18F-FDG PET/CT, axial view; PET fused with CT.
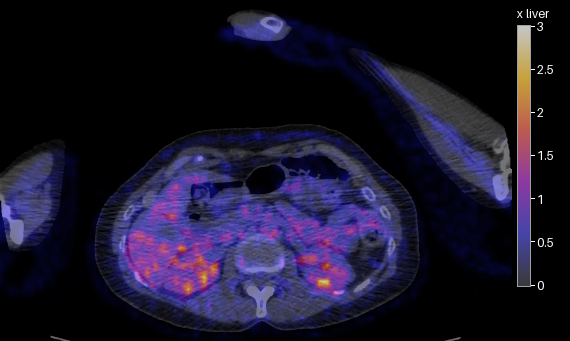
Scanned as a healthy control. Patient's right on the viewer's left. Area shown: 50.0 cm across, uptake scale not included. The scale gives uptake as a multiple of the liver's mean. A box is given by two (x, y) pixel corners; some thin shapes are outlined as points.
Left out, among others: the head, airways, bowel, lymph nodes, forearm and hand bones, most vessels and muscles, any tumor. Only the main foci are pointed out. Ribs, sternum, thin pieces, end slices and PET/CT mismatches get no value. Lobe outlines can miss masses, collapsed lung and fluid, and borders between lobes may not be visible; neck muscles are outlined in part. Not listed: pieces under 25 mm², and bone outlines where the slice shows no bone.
Abdominal level.
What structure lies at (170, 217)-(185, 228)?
Gallbladder.
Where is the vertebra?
At (251, 267)-(276, 271) and (248, 286)-(273, 316).
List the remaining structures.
Right paraspinal muscles: (191, 290)-(254, 320); about 0.3 x liver
Right kidney: (164, 246)-(218, 293); about 1.3 x liver
Left paraspinal muscles: (269, 286)-(328, 319); about 0.2 x liver
Right humerus: (2, 202)-(23, 243); about 0.3 x liver
Left ribs: (361, 187)-(374, 200) and (380, 206)-(388, 217) and (388, 238)-(394, 254) and (355, 280)-(368, 291) and (335, 290)-(344, 293)
Left kidney: (302, 246)-(355, 288); about 1.1 x liver
Stomach with its contents: (218, 162)-(291, 204); about 0.1 x liver
Aorta: (261, 215)-(278, 234); about 0.8 x liver
Pancreas: (215, 206)-(248, 231); about 0.4 x liver
Liver: outline (192, 166) (223, 172) (234, 179) (191, 186) (188, 210) (182, 218) (172, 216) (168, 219) (180, 229) (188, 245) (174, 255) (166, 268) (165, 281) (155, 287) (136, 270) (130, 259) (129, 229) (176, 172); mean uptake on this slice 0.9 times the whole liver's mean
Left humerus: (492, 155)-(511, 199); about 0.3 x liver
Right ribs: (124, 206)-(134, 217) and (120, 237)-(125, 249) and (135, 272)-(146, 285)
Left psoas muscle: (286, 255)-(294, 276)
IVC: (224, 225)-(243, 241)
Right psoas muscle: (224, 255)-(233, 279)
Increased uptake in or close to the left kidney lies at (318, 279)-(328, 285); up to 2.9 x liver. On PET there is increased uptake at (201, 273)-(206, 283), in or next to the right kidney (up to 2.7 x liver).